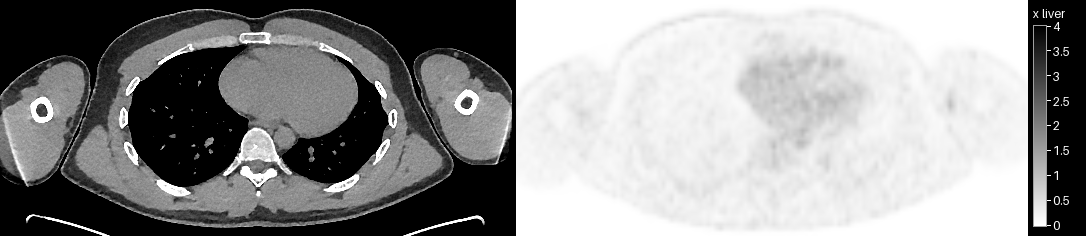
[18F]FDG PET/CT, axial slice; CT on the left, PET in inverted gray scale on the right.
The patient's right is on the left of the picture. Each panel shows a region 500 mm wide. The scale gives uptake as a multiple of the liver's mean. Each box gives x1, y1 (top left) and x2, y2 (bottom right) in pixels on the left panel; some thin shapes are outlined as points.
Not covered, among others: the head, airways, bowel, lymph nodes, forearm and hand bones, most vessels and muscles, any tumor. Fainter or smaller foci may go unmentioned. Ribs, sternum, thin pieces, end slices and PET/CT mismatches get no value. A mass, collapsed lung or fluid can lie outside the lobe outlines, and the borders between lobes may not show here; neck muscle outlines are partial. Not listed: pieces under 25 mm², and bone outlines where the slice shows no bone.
Thoracic level.
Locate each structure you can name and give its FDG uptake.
Structures:
Left lower lobe: x1=284 y1=126 x2=381 y2=182; mean uptake 0.3 times the liver's
Right lower lobe: x1=129 y1=92 x2=248 y2=186; mean uptake 0.2 times the liver's
Right middle lobe: x1=135 y1=45 x2=244 y2=104; mean uptake 0.2 times the liver's
Left upper lobe: x1=342 y1=58 x2=387 y2=131; mean uptake 0.2 times the liver's
Myocardium: outline 334,66 347,70 356,81 356,105 337,128 320,135 301,134 292,125 292,119 306,127 330,123 348,103 348,81 337,72 329,72 288,83 274,92 272,87 297,70; mean uptake 0.6 times the liver's
Left atrium: x1=255 y1=96 x2=291 y2=118; mean uptake 0.8 times the liver's
Right atrium: x1=220 y1=59 x2=270 y2=111; mean uptake 0.8 times the liver's
Left ventricle: x1=275 y1=73 x2=348 y2=126; mean uptake 0.8 times the liver's
Right ventricle: x1=254 y1=47 x2=334 y2=88; mean uptake 0.8 times the liver's
Aorta: x1=275 y1=128 x2=295 y2=148; mean uptake 0.9 times the liver's
Left deep back muscles: x1=264 y1=180 x2=313 y2=208; mean uptake 0.2 times the liver's
Right deep back muscles: x1=203 y1=176 x2=253 y2=208; mean uptake 0.3 times the liver's
Left humerus: x1=454 y1=89 x2=478 y2=114; mean uptake 0.1 times the liver's
Right humerus: x1=30 y1=97 x2=52 y2=122; mean uptake 0.1 times the liver's
Sternum: x1=240 y1=32 x2=271 y2=43
Vertebrae (parts of two levels): x1=239 y1=128 x2=277 y2=160 and x1=242 y1=166 x2=249 y2=170 and x1=241 y1=171 x2=277 y2=186; mean uptake 0.5 times the liver's
Right ribs: x1=158 y1=44 x2=191 y2=63 and x1=126 y1=76 x2=139 y2=94 and x1=120 y1=107 x2=126 y2=128 and x1=124 y1=141 x2=137 y2=163 and x1=225 y1=156 x2=241 y2=174 and x1=157 y1=180 x2=188 y2=195
Left ribs: x1=320 y1=43 x2=351 y2=62 and x1=375 y1=81 x2=385 y2=97 and x1=389 y1=109 x2=396 y2=126 and x1=374 y1=139 x2=388 y2=163 and x1=324 y1=175 x2=359 y2=191